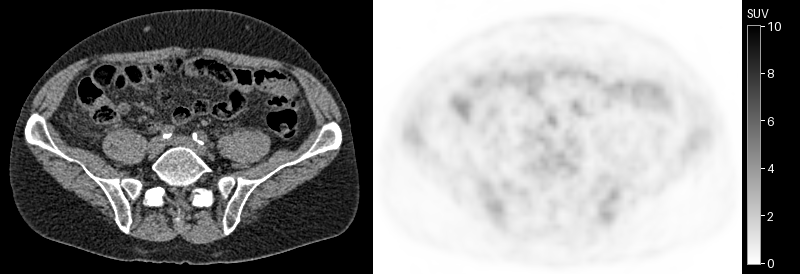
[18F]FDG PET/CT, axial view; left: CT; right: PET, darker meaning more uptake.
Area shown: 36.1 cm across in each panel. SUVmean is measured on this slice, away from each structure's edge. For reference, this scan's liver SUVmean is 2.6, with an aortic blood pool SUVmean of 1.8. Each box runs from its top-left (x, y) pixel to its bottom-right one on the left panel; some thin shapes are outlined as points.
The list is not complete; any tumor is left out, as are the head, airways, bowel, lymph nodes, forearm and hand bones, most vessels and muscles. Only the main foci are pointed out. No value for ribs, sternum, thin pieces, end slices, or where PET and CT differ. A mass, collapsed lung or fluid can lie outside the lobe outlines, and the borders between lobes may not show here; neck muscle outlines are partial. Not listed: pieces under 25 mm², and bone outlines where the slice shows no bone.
Pelvis.
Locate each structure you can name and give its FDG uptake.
Outlined structures:
Left common iliac artery: (192, 132) to (208, 144)
Right iliac artery: (160, 125) to (173, 138)
Left iliac vein: (169, 135) to (208, 155); mean SUV 1.6, below the liver
Right common iliac vein: (148, 136) to (164, 155); mean SUV 1.7, below the liver
Left paraspinal muscles: (185, 210) to (219, 241); mean SUV 0.8
Right paraspinal muscles: (134, 209) to (173, 238); mean SUV 0.8
Left gluteus medius: outline (325, 152) (331, 152) (333, 158) (321, 172) (272, 201) (261, 212) (246, 214) (249, 199) (265, 182); mean SUV 0.8
Right gluteus medius: outline (35, 147) (82, 173) (105, 196) (111, 207) (110, 214) (105, 214) (52, 177) (34, 157) (32, 150); mean SUV 0.8
Left iliopsoas muscle: (218, 128) to (318, 177); mean SUV 0.9
Right psoas muscle: (105, 130) to (145, 161); mean SUV 1.1
Right iliacus muscle: outline (57, 139) (104, 159) (116, 170) (116, 174) (103, 175) (94, 171) (84, 161) (63, 151); mean SUV 1.0
Left iliac bone: outline (331, 121) (336, 122) (341, 130) (339, 146) (288, 164) (258, 183) (245, 199) (236, 226) (225, 234) (223, 216) (237, 189) (238, 178) (262, 178) (279, 165) (298, 158) (312, 146) (323, 125); mean SUV 1.9
Right iliac bone: outline (32, 113) (44, 116) (48, 134) (63, 152) (82, 162) (100, 178) (119, 179) (119, 187) (130, 207) (131, 223) (127, 234) (115, 221) (114, 209) (103, 188) (79, 164) (39, 144) (29, 143) (25, 128); mean SUV 2.0
Sacrum: (120, 178) to (142, 198) and (218, 176) to (234, 197) and (145, 187) to (164, 198) and (203, 190) to (211, 195); mean SUV 1.7
Vertebra: (152, 147) to (210, 184) and (192, 195) to (207, 206) and (151, 198) to (162, 204); mean SUV 2.2